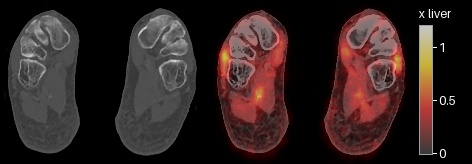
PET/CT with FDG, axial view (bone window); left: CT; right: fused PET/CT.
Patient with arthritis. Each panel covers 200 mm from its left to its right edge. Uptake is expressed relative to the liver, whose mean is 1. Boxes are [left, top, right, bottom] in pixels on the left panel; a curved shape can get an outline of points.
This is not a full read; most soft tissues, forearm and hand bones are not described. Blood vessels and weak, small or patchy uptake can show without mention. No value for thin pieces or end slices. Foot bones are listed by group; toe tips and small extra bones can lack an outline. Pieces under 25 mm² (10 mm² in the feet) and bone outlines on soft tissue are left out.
Ankle or foot level.
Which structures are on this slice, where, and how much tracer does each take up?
On this slice:
Left metatarsal bones: [171, 20, 184, 34]
Right metatarsal bones: [30, 20, 35, 26]
Left tarsal bones: [137, 14, 187, 89]; mean uptake 0.1 times the liver's
Right tarsal bones: [18, 15, 69, 86]; mean uptake 0.1 times the liver's